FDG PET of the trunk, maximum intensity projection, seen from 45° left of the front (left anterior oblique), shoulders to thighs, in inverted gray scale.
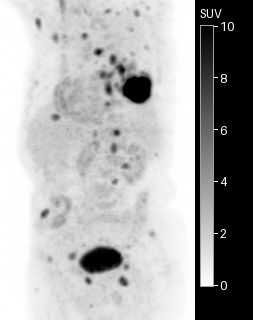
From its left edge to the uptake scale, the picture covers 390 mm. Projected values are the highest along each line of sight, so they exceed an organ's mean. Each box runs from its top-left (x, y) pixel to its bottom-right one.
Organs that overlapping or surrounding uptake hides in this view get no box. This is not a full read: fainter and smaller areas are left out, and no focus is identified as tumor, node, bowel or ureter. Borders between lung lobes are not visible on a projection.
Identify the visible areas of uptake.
[{"structure": "heart", "location": "(51, 70) to (120, 119)", "uptake": "SUV up to 4.6 here"}, {"structure": "liver", "location": "(25, 102) to (104, 176)", "uptake": "around SUV 2.1 as projected"}, {"structure": "spleen", "location": "(120, 115) to (162, 167)", "uptake": "around SUV 1.9 as projected"}, {"structure": "left kidney", "location": "(116, 134) to (150, 188)", "uptake": "SUV up to 6.2 here"}, {"structure": "right kidney", "location": "(70, 130) to (104, 180)", "uptake": "SUV up to 4.4 here"}]
Increased uptake in the chest, left of the midline covers (88, 50) to (154, 107) (peak above the display maximum of SUV 10). A focus of increased uptake lies over the spine, at (111, 128) to (121, 137); SUV up to 8.6 here. A focus of increased uptake lies over the right pelvic bone, at (84, 275) to (92, 284); SUV up to 8.0 here. Focal uptake in the chest, left of the midline, at (78, 31) to (89, 39): SUV up to 6.9 here. There is a focus of increased uptake in the chest, right of the midline (SUV up to 6.8 here), at (50, 113) to (61, 120). A focus of increased uptake lies over the left adrenal, at (109, 142) to (117, 153); SUV up to 6.7 here.
Further increased uptake at (40, 208) to (50, 218) (SUV up to 7.4 here) lies outside the named organs, though on this projection it may overlap them. There is also increased uptake at (77, 244) to (124, 275) and (117, 275) to (128, 287) on this projection (highest among them: peak above the display maximum of SUV 10).